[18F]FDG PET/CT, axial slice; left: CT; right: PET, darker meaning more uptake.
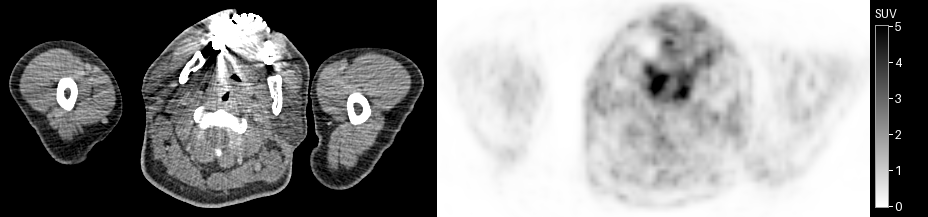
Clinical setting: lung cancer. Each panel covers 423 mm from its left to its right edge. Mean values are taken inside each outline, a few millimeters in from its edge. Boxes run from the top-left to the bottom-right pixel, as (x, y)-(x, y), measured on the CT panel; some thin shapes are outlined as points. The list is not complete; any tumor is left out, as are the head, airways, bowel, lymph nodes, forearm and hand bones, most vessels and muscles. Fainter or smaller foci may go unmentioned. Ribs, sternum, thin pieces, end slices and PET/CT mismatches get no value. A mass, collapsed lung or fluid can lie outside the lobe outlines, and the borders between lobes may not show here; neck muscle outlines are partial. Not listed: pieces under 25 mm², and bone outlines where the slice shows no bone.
Level of the upper cervical spine.
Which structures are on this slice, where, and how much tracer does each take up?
[{"structure": "left humerus", "location": "(347, 92)-(370, 125)", "uptake": "mean SUV 0.9"}, {"structure": "right humerus", "location": "(57, 77)-(77, 110)", "uptake": "mean SUV 0.9"}, {"structure": "cervical vertebrae (parts of two levels)", "location": "(194, 106)-(202, 121) and (202, 111)-(237, 129) and (240, 120)-(245, 132)"}]
An area of increased uptake lies at the level of the upper neck, left of the midline, in front of the spine, covering (207, 50)-(274, 102); peak above the display maximum of SUV 5. Focal uptake at the level of the upper neck, over 4 cm in front of the spine, at (226, 39)-(242, 54): SUV up to 3.9 here.